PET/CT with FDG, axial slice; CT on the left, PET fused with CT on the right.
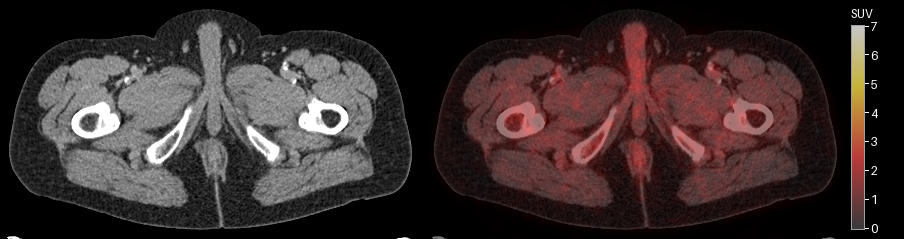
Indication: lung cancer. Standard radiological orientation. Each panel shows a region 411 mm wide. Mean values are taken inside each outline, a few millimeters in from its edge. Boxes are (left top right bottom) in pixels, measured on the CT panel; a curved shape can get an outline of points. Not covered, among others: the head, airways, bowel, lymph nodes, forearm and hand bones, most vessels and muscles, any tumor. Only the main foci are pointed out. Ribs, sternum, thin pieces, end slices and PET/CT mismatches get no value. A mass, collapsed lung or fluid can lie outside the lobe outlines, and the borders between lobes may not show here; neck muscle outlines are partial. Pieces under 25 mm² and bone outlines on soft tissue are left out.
Pelvic level.
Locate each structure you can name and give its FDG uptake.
[{"structure": "left gluteus maximus", "location": "(258 148 368 202)", "uptake": "mean SUV 0.7"}, {"structure": "right gluteus maximus", "location": "(66 151 183 204)", "uptake": "mean SUV 0.8"}, {"structure": "left ischiopubic ramus and ischium", "location": "(246 125 278 161)", "uptake": "mean SUV 1.5"}, {"structure": "right ischiopubic ramus and ischium", "location": "outline 189,106 191,113 177,145 163,161 150,161 147,149 176,127", "uptake": "mean SUV 1.6"}, {"structure": "left femur", "location": "(299 99 348 134)", "uptake": "mean SUV 1.1"}, {"structure": "right femur", "location": "(71 102 118 137)", "uptake": "mean SUV 1.4"}]